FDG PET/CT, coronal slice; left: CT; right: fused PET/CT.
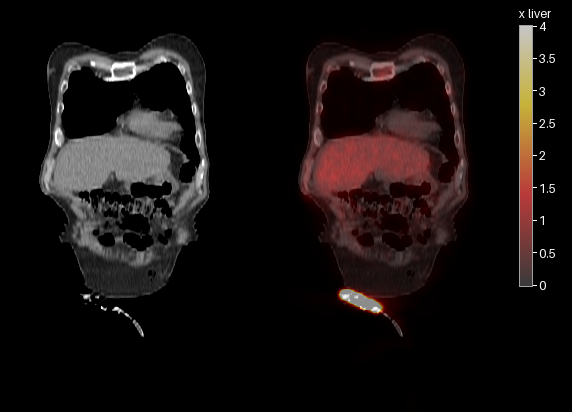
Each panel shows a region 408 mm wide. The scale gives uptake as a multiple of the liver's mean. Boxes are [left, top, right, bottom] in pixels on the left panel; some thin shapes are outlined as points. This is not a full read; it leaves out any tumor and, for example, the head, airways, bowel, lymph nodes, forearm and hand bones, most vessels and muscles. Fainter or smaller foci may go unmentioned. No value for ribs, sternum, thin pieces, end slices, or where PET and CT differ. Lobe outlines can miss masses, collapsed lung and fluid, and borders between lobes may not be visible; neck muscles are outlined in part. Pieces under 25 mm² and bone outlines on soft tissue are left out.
The plane lies in the front part of the trunk.
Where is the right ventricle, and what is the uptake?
At [129, 109, 172, 139]; mean uptake 0.3 times the liver's.
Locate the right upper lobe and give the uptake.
At [69, 69, 132, 99]; mean uptake 0.1 times the liver's.
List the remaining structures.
Right middle lobe: [62, 87, 131, 136]; mean uptake 0.1 times the liver's
Myocardium: [172, 125, 179, 130]
Sternum: [111, 62, 135, 80]
Liver: [54, 137, 169, 189]; here 0.9 times the whole liver's mean
Left lower lobe: [183, 147, 198, 164]
Left upper lobe: [133, 62, 196, 152]; mean uptake 0.1 times the liver's
Stomach: [123, 169, 177, 199]; mean uptake 0.3 times the liver's
Left ribs: [179, 66, 184, 74] and [186, 84, 191, 93] and [192, 106, 195, 114] and [196, 131, 200, 143]
Right ribs: [62, 81, 65, 90] and [58, 103, 61, 108]
There is increased uptake outside the named organs at [80, 290, 123, 311] (peak above 4 times the liver's mean, the top of the scale).